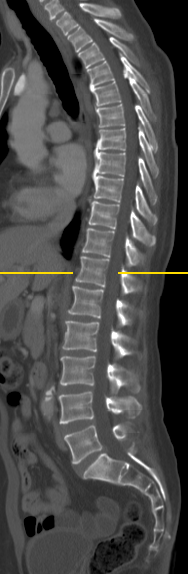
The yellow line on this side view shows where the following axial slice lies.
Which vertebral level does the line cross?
The slice is at T12.
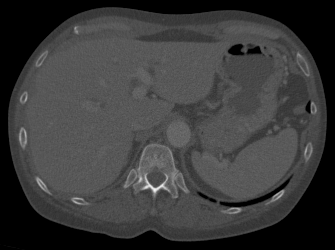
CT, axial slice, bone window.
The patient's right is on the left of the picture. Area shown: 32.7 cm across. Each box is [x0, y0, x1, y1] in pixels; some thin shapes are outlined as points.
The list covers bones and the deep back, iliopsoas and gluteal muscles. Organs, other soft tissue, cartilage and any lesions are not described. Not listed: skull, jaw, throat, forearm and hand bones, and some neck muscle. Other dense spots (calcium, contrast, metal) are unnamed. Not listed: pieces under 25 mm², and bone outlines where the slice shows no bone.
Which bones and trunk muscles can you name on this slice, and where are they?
Structures:
T12: [133, 143, 176, 198]
Left rib 7: [297, 54, 309, 76]
Left rib 8: [311, 102, 316, 113]
Left rib 9: [304, 143, 312, 162]
Left rib 10: [265, 189, 283, 204]
Left rib 11: [220, 208, 239, 213]
Left rib 12: [175, 173, 189, 192]
Right rib 7: [36, 51, 47, 65]
Right rib 8: [20, 92, 27, 104]
Right rib 9: [19, 128, 26, 148]
Right rib 10: [36, 177, 52, 195]
Right rib 11: [71, 197, 89, 204]
Right rib 12: [123, 170, 136, 187]
Left paraspinal muscles: [159, 197, 221, 227]
Right paraspinal muscles: [91, 191, 149, 219]